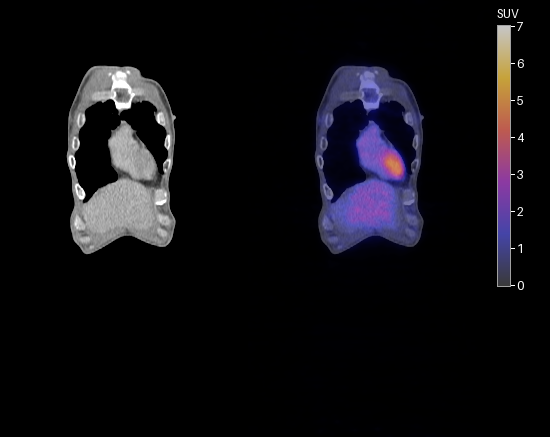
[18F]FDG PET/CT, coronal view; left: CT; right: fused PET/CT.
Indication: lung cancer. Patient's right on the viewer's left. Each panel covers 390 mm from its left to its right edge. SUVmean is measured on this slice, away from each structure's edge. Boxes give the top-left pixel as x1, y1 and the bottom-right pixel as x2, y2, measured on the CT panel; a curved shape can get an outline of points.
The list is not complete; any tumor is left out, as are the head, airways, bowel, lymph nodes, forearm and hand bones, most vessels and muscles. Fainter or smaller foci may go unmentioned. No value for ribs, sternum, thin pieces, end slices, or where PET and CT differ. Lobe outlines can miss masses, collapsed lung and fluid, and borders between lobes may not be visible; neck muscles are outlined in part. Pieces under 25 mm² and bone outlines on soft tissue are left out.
The plane lies in the front part of the trunk.
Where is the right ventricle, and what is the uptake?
At x1=107 y1=126 x2=142 y2=177; SUVmean 1.9.
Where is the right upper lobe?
At x1=87 y1=101 x2=117 y2=121.
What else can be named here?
Myocardium: x1=138 y1=146 x2=156 y2=177; peak SUV 4.8 in this picture
Sternum: x1=111 y1=71 x2=133 y2=108
Right ribs: x1=78 y1=116 x2=80 y2=123 and x1=73 y1=139 x2=78 y2=147 and x1=68 y1=156 x2=74 y2=166 and x1=75 y1=184 x2=84 y2=198
Right middle lobe: x1=75 y1=118 x2=119 y2=185; SUVmean 0.3
Left ribs: x1=164 y1=135 x2=168 y2=147 and x1=160 y1=201 x2=163 y2=203
Left upper lobe: outline 142,103 147,103 152,107 151,115 153,121 164,131 162,145 166,153 161,161 161,170 148,146 137,134 137,129 132,127 126,119 120,117 123,113 134,113 137,105; SUVmean 0.3
Right lower lobe: x1=77 y1=173 x2=98 y2=198
Liver: x1=84 y1=178 x2=150 y2=232; SUVmean 1.9